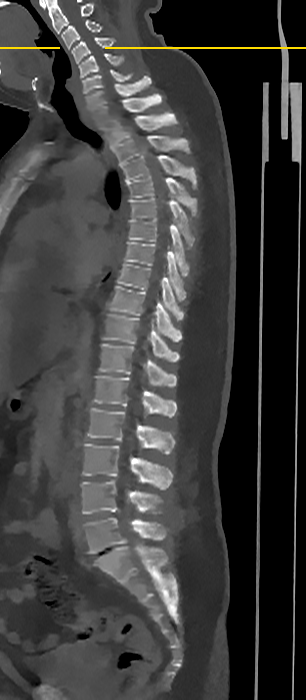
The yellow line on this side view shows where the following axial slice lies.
Level: C4.
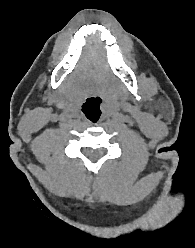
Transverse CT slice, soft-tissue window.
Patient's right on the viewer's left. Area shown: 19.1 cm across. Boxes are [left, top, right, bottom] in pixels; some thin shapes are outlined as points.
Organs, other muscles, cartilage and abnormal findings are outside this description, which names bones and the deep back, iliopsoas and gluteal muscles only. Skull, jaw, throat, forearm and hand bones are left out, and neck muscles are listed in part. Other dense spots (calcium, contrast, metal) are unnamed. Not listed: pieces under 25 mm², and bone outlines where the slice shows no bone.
| Structure | Location |
|---|---|
| C4 | [65, 133, 120, 169] |
| left paraspinal muscles (part) | [104, 172, 109, 180] |